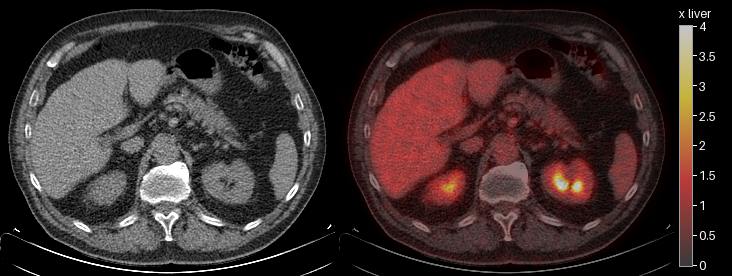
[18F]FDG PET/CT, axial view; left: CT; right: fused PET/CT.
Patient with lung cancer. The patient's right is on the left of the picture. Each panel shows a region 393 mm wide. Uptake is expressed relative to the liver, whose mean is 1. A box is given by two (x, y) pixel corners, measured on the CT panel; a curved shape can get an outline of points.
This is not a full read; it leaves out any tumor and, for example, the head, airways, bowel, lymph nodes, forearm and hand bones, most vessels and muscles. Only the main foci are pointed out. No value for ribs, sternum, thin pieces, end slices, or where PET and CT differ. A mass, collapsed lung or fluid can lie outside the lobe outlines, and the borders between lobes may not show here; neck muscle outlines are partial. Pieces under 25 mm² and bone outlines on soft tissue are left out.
The slice passes through the abdomen.
Left adrenal: (192, 143)-(205, 151). Left kidney, (202, 159)-(253, 203), about 1.6 x liver. Right kidney, (89, 171)-(125, 203), about 1.6 x liver. Liver, (30, 59)-(165, 198), here 1.1 times the whole liver's mean. Pancreas, (165, 88)-(237, 136), about 0.5 x liver. Spleen (268, 134)-(297, 198): about 0.7 x liver. Stomach with its contents, (165, 49)-(221, 96), about 0.3 x liver. Aorta, (153, 139)-(179, 163), about 0.8 x liver. IVC (121, 136)-(143, 152): about 0.7 x liver. The portal or splenic vein is at outline (134, 123) (137, 125) (137, 129) (132, 134) (124, 138) (112, 139) (109, 143) (105, 142) (107, 137) (115, 136) (117, 132) (125, 126) (133, 125) and (224, 136)-(243, 148) and (207, 129)-(212, 134). The left paraspinal muscles are at (174, 218)-(236, 248), about 0.2 x liver. Right paraspinal muscles (97, 222)-(160, 249): about 0.3 x liver. Vertebrae (parts of two levels): outline (178, 162) (184, 164) (186, 167) (187, 179) (176, 170) (156, 171) (145, 177) (157, 167) (170, 166) and outline (187, 188) (189, 190) (187, 196) (177, 202) (161, 199) (153, 203) (141, 197) (141, 194) (150, 199) (168, 196) (174, 197) (180, 195) and (155, 213)-(177, 240). Right ribs: (29, 91)-(37, 105) and (25, 124)-(29, 137) and (30, 174)-(40, 190) and (119, 215)-(136, 226) and (74, 221)-(90, 231). Left ribs at (296, 95)-(302, 108) and (305, 131)-(309, 144) and (286, 184)-(298, 199) and (199, 214)-(223, 225) and (244, 219)-(260, 230).
On PET there is increased uptake at (214, 172)-(229, 191) and (232, 180)-(243, 192), in or next to the left kidney (brightest of these: peak above the display maximum of 4 x liver). On PET there is increased uptake at (103, 181)-(116, 192), in or next to the right kidney (up to 2.8 x liver).